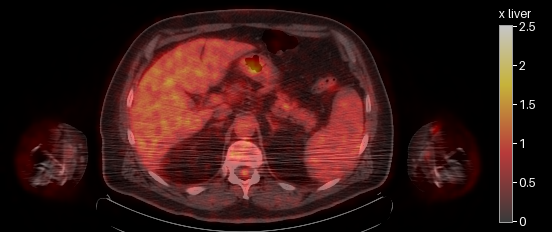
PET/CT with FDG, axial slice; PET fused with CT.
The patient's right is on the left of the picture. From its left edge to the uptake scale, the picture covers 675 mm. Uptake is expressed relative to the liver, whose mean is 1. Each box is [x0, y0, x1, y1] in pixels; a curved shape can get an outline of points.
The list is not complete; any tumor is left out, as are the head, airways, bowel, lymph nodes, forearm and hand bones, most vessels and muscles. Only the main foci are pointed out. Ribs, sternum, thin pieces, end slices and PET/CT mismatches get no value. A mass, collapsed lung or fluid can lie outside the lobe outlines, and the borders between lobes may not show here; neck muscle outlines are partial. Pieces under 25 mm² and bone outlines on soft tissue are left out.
Abdominal level.
[{"structure": "left adrenal", "location": "[266, 114, 277, 132]"}, {"structure": "right adrenal", "location": "[210, 122, 224, 126]"}, {"structure": "liver", "location": "[131, 38, 254, 168] and [232, 84, 239, 89]", "uptake": "mean uptake on this slice 1.0 times the whole liver's mean"}, {"structure": "pancreas", "location": "[275, 93, 316, 132]", "uptake": "about 0.8 x liver"}, {"structure": "spleen", "location": "[303, 86, 363, 181]", "uptake": "about 0.8 x liver"}, {"structure": "stomach with its contents", "location": "[239, 52, 279, 83]", "uptake": "about 1.0 x liver"}, {"structure": "aorta", "location": "[234, 116, 254, 137]", "uptake": "about 0.9 x liver"}, {"structure": "IVC", "location": "[214, 105, 231, 118]"}, {"structure": "portal or splenic vein", "location": "[205, 94, 222, 106] and [272, 107, 282, 116]"}, {"structure": "left paraspinal muscles", "location": "[250, 184, 297, 207]", "uptake": "about 0.3 x liver"}, {"structure": "right paraspinal muscles", "location": "[191, 184, 240, 207]", "uptake": "about 0.3 x liver"}, {"structure": "vertebrae (parts of two levels)", "location": "[225, 141, 261, 179] and [253, 171, 258, 176] and outline 253,177 257,177 258,180 248,187 246,192 247,198 243,197 244,191 242,187 229,180 236,178 246,181", "uptake": "about 1.0 x liver"}, {"structure": "right ribs", "location": "[127, 89, 132, 106] and [128, 129, 133, 144] and [149, 172, 166, 185] and [186, 187, 204, 194]"}, {"structure": "left ribs", "location": "[366, 95, 369, 111] and [360, 135, 367, 153] and [319, 179, 339, 190] and [279, 183, 295, 190]"}]